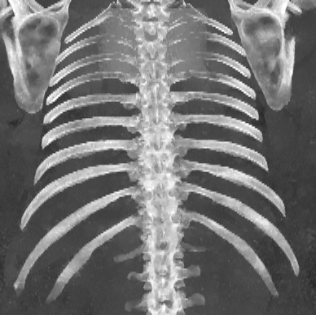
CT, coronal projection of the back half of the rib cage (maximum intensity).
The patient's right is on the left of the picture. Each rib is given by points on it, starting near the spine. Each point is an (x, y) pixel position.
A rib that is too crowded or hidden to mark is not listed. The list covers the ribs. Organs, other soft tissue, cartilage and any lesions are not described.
Right rib 1: (122, 10) (101, 14)
Left rib 1: (181, 12) (201, 14)
Right rib 2: (121, 21) (79, 30)
Left rib 2: (179, 21) (221, 27)
Right rib 3: (121, 39) (100, 38) (80, 44)
Left rib 3: (180, 38) (200, 34) (221, 40)
Right rib 4: (122, 57) (102, 57) (81, 62)
Left rib 4: (181, 58) (202, 55) (223, 58)
Right rib 5: (123, 77) (103, 74) (82, 79)
Left rib 5: (182, 76) (203, 75) (223, 78)
Right rib 6: (124, 99) (103, 97) (83, 101)
Left rib 6: (183, 97) (203, 95) (224, 100)
Right rib 7: (125, 122) (105, 121) (84, 123)
Left rib 7: (184, 120) (204, 117) (225, 122)
Right rib 8: (127, 145) (106, 145) (85, 150)
Left rib 8: (185, 143) (206, 144) (227, 147)
Right rib 9: (128, 167) (107, 168) (86, 173)
Left rib 9: (186, 166) (207, 168) (229, 174)
Right rib 10: (130, 192) (109, 198) (89, 208)
Left rib 10: (188, 188) (209, 193) (231, 203)
Right rib 11: (132, 220) (111, 232) (91, 246)
Left rib 11: (190, 216) (211, 224) (232, 239)
Right rib 12: (133, 253)
Left rib 12: (191, 248)